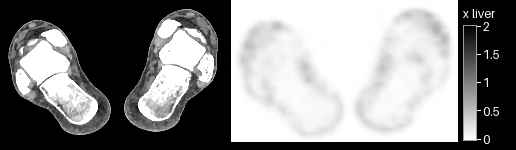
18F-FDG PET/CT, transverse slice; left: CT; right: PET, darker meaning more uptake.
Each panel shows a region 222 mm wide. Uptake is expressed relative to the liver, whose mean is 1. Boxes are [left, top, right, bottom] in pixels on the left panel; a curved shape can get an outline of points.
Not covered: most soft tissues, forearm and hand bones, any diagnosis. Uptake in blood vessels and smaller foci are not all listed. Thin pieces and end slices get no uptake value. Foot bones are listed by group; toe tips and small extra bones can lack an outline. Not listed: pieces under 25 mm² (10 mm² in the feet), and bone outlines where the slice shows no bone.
The slice passes through the ankles or feet.
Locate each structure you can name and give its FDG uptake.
| Structure | Location | Uptake |
|---|---|---|
| left fibula | [196, 53, 214, 80] | mean uptake 0.1 times the liver's |
| right fibula | [15, 67, 31, 92] | mean uptake 0.1 times the liver's |
| left tibia | [158, 20, 205, 43] | mean uptake 0.1 times the liver's |
| right tibia | [38, 29, 65, 51] and [20, 40, 36, 56] | mean uptake 0.1 times the liver's |
| left tarsal bones | [140, 29, 206, 120] | mean uptake 0.1 times the liver's |
| right tarsal bones | [20, 40, 97, 123] | mean uptake 0.1 times the liver's |